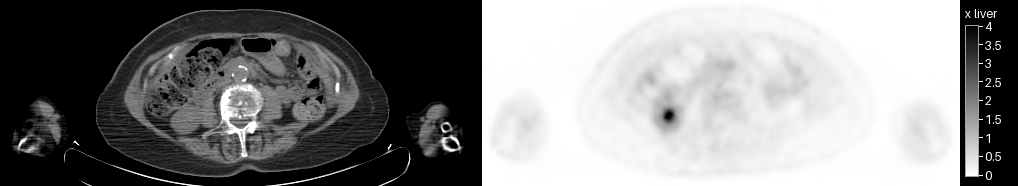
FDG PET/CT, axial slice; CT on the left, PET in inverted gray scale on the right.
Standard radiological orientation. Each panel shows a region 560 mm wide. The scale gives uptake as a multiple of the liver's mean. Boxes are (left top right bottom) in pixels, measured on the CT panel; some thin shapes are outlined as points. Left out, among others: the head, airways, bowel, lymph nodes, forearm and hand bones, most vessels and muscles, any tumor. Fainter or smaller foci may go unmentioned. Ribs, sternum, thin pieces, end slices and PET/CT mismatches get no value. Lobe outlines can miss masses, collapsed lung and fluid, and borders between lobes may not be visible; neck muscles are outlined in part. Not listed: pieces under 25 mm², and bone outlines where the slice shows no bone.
Abdomen.
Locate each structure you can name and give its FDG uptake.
| Structure | Location | Uptake |
|---|---|---|
| right kidney | (171 106 199 133) | mean uptake 2.2 times the liver's |
| stomach | (240 38 267 57) | - |
| aorta | (232 66 248 80) | - |
| inferior vena cava | (218 78 230 86) | - |
| left deep back muscles | (248 131 292 159) | mean uptake 0.3 times the liver's |
| right deep back muscles | (189 138 238 162) | mean uptake 0.4 times the liver's |
| left psoas | (265 90 279 120) | mean uptake 0.3 times the liver's |
| right psoas | (201 98 215 126) | mean uptake 0.3 times the liver's |
| vertebrae (parts of two levels) | outline 234,86 250,86 259,98 260,108 255,115 228,118 229,123 237,129 240,130 250,123 254,127 252,132 244,135 245,156 241,154 241,141 235,131 224,134 216,131 203,135 220,124 221,98 and (252 122 258 127) | mean uptake 0.8 times the liver's |
Increased uptake in or close to the right kidney lies at (180 108 192 123); peak over 4 x liver, where the scale ends.